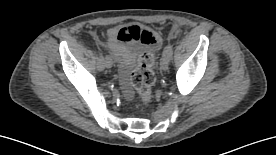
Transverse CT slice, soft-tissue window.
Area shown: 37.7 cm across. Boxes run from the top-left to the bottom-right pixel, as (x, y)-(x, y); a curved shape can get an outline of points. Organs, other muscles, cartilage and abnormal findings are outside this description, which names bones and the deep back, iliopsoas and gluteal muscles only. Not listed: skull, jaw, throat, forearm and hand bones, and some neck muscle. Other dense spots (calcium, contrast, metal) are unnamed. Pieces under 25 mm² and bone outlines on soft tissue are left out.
Pelvic level.
| Structure | Location |
|---|---|
| left ilium | (177, 35)-(208, 95) and (172, 111)-(177, 120) |
| right ilium | outline (63, 41) (68, 51) (95, 80) (102, 107) (102, 123) (97, 121) (88, 103) (65, 73) (59, 52) (59, 44) |
| sacrum | outline (102, 97) (108, 112) (119, 119) (134, 117) (148, 120) (148, 127) (151, 130) (159, 122) (168, 120) (168, 124) (164, 131) (154, 131) (142, 137) (139, 142) (123, 132) (111, 132) (104, 120) |
| left gluteus maximus | outline (242, 80) (246, 82) (245, 91) (230, 107) (194, 123) (179, 133) (170, 134) (187, 120) (192, 111) (219, 97) |
| right gluteus maximus | outline (34, 88) (50, 94) (79, 115) (98, 127) (102, 127) (108, 134) (100, 135) (68, 121) (47, 104) |
| left gluteus medius | outline (223, 35) (231, 38) (236, 46) (242, 62) (243, 79) (215, 96) (194, 102) (194, 96) (206, 85) (219, 81) (231, 72) (229, 70) (230, 57) (219, 42) (219, 38) |
| right gluteus medius | outline (38, 44) (44, 48) (45, 66) (50, 74) (82, 102) (81, 108) (74, 107) (35, 85) (32, 79) (31, 60) (33, 48) |
| left gluteus minimus | (200, 36)-(219, 85) |
| right gluteus minimus | outline (50, 41) (55, 43) (58, 56) (58, 62) (53, 65) (54, 69) (64, 73) (73, 89) (65, 85) (50, 65) (47, 47) |
| left iliopsoas | (173, 23)-(208, 64) |
| right iliopsoas | (59, 32)-(95, 70) |